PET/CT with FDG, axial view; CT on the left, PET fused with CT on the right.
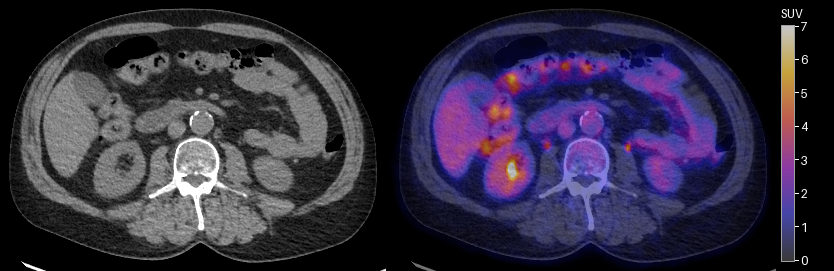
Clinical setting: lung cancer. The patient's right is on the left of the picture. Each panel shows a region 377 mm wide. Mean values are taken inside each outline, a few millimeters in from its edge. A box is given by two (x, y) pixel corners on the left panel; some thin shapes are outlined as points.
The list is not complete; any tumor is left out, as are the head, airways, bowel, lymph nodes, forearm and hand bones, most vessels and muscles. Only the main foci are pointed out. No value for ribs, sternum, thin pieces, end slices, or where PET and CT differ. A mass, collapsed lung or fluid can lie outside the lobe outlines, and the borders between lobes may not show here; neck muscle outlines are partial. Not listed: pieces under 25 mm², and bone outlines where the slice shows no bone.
The slice passes through the abdomen.
The gallbladder is at (73, 72)-(107, 105), SUVmean 1.6, below the liver. Left kidney (253, 155)-(292, 191): SUVmean 2.2, below the liver. The right kidney is at (93, 142)-(146, 198), SUVmean 3.0, similar to the liver. Liver, (43, 72)-(98, 178), SUVmean 2.7. The pancreas is at (168, 98)-(181, 107). Aorta (190, 111)-(213, 133): SUVmean 2.3, similar to the liver. Inferior vena cava (168, 120)-(184, 137): SUVmean 2.5, similar to the liver. Left deep back muscles, (204, 195)-(260, 242), SUVmean 0.7. The right deep back muscles are at (131, 198)-(195, 242), SUVmean 0.6. The left psoas is at (224, 145)-(248, 184), SUVmean 0.7. Right psoas (148, 148)-(166, 184): SUVmean 0.6. Vertebra, outline (192, 138) (206, 141) (215, 149) (218, 157) (215, 179) (224, 186) (214, 185) (209, 192) (199, 195) (198, 206) (203, 219) (201, 229) (198, 228) (199, 217) (191, 194) (182, 194) (176, 187) (150, 197) (171, 182) (176, 149), SUVmean 1.9.
On PET there is increased uptake at (91, 141)-(101, 152) and (115, 157)-(132, 182), in or next to the right kidney (highest among them: peak above SUV 7, the top of the scale).
Further areas of uptake in the abdomen or pelvis: (116, 75)-(127, 89), (101, 109)-(109, 116) and (112, 109)-(118, 116); highest among them: peak SUV 5.8 in this picture.